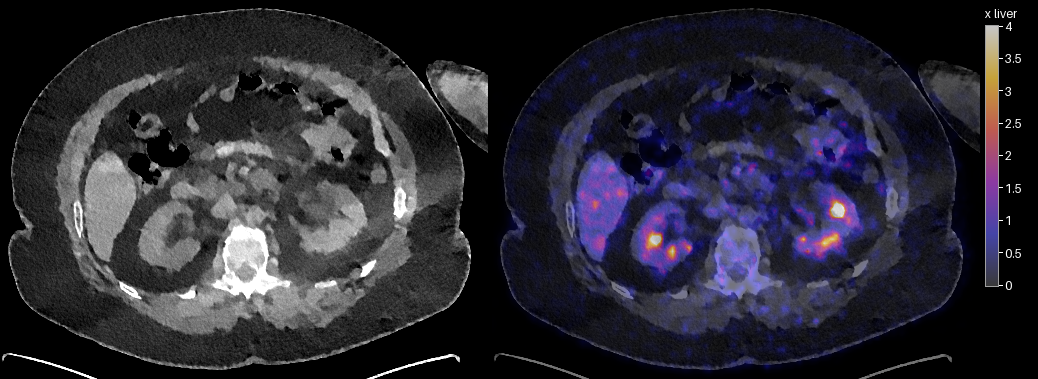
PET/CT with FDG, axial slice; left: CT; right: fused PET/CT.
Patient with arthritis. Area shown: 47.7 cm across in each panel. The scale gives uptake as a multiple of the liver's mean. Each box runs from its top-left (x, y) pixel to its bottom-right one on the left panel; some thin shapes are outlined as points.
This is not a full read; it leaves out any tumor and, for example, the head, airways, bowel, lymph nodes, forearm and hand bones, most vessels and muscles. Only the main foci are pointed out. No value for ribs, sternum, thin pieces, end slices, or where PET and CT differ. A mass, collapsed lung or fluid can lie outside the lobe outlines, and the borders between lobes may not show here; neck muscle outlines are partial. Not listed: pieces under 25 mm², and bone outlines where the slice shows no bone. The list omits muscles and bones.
Abdomen.
| Structure | Location | Uptake |
|---|---|---|
| left kidney | (301, 181) to (366, 252) | mean uptake 1.7 times the liver's |
| right kidney | (139, 203) to (199, 266) | mean uptake 1.4 times the liver's |
| liver | (85, 152) to (134, 260) | here 1.1 times the whole liver's mean |
| pancreas | (200, 176) to (240, 197) | mean uptake 0.3 times the liver's |
| aorta | (246, 206) to (263, 225) | mean uptake 0.6 times the liver's |
| inferior vena cava | (212, 195) to (234, 217) | mean uptake 0.6 times the liver's |
On PET there is increased uptake at (308, 237) to (313, 241), (324, 233) to (346, 248) and (337, 200) to (354, 218), in or next to the left kidney (brightest of these: peak above 4 times the liver's mean, the top of the scale). On PET there is increased uptake at (154, 231) to (170, 249), (175, 245) to (183, 258) and (193, 245) to (198, 250), in or next to the right kidney (brightest of these: peak above 4 times the liver's mean, the top of the scale).